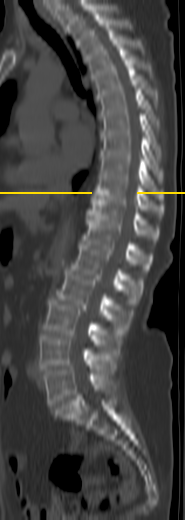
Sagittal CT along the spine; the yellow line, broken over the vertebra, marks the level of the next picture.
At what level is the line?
Level: T10.
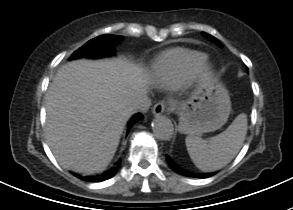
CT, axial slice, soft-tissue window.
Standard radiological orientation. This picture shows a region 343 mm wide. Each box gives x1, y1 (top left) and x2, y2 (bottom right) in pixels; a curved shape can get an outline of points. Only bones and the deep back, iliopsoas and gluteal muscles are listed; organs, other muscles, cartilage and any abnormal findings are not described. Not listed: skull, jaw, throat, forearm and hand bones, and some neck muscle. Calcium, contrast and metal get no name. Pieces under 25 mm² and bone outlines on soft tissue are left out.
Anatomy:
Part of T9: x1=142 y1=179 x2=149 y2=191
T10: x1=124 y1=133 x2=164 y2=180
Left rib 6: x1=242 y1=55 x2=251 y2=67
Left rib 7: x1=252 y1=83 x2=258 y2=95
Left rib 8: x1=251 y1=110 x2=255 y2=124
Left rib 9: x1=232 y1=146 x2=247 y2=167
Left rib 10: x1=183 y1=179 x2=211 y2=185
Right rib 6: x1=51 y1=53 x2=63 y2=67
Right rib 7: x1=42 y1=78 x2=47 y2=90
Right rib 8: x1=41 y1=108 x2=44 y2=125
Right rib 9: x1=44 y1=145 x2=59 y2=169
Right rib 10: x1=89 y1=178 x2=116 y2=188
Sternum: x1=152 y1=35 x2=158 y2=41
Left paraspinal muscles: x1=149 y1=176 x2=183 y2=191
Right paraspinal muscles: x1=114 y1=176 x2=141 y2=191